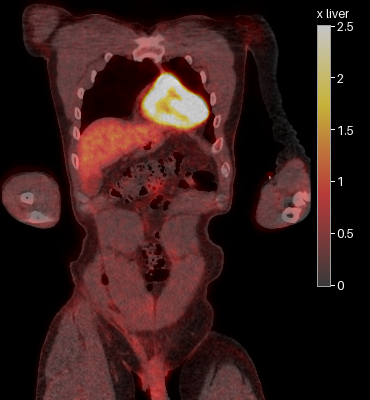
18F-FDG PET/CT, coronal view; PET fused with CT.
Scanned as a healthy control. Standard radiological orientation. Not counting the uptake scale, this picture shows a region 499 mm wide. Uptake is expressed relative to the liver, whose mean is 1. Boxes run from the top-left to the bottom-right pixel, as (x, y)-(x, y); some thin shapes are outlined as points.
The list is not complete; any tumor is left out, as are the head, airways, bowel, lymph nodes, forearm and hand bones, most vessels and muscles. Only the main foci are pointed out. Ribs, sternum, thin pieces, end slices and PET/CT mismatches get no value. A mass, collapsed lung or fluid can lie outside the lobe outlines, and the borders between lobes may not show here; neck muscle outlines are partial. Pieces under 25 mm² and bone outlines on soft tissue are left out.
The plane lies in the front part of the trunk.
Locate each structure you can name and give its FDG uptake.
The gallbladder is at (83, 173)-(102, 197), mean uptake 0.6 times the liver's. Liver (77, 119)-(160, 184): here 1.0 times the whole liver's mean. The right middle lobe is at (80, 81)-(142, 129), mean uptake 0.1 times the liver's. The left upper lobe is at outline (175, 59) (184, 60) (189, 68) (199, 76) (203, 90) (209, 95) (210, 109) (197, 94) (166, 71) (163, 64) (173, 62) and (205, 116)-(214, 143), mean uptake 0.3 times the liver's. Right upper lobe (95, 57)-(158, 84): mean uptake 0.2 times the liver's. Stomach (133, 135)-(169, 157): mean uptake 0.6 times the liver's. Myocardium, (190, 100)-(203, 119), peak over 2.5 x liver, where the scale ends. Right ventricle (141, 78)-(198, 125): mean uptake 2.4 times the liver's. Right iliopsoas: (91, 312)-(95, 332). Left humerus: (303, 192)-(309, 201). The sternum is at (133, 37)-(163, 61). The right ribs are at (105, 53)-(111, 61) and (92, 70)-(95, 81) and (77, 88)-(83, 99) and (75, 108)-(79, 119) and (73, 127)-(79, 138) and (72, 154)-(76, 169). Left ribs at (185, 56)-(190, 62) and (200, 72)-(204, 83) and (210, 94)-(213, 104) and (213, 116)-(219, 126) and (212, 138)-(221, 151) and (221, 163)-(229, 176).